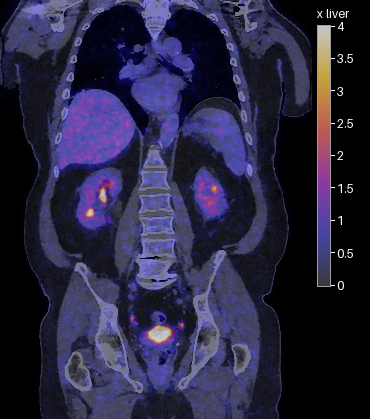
[18F]FDG PET/CT, coronal view; fused image.
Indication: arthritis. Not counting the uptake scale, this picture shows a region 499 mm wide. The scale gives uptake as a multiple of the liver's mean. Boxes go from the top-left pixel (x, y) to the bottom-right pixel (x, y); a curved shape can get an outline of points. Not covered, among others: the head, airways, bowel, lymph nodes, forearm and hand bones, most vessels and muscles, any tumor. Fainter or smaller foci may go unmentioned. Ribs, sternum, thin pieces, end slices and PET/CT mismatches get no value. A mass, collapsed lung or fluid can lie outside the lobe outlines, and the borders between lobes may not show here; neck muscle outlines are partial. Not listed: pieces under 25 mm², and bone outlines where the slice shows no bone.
The plane lies in the back part of the trunk.
| Structure | Location | Uptake |
|---|---|---|
| left kidney | (194, 166) to (225, 215) | mean uptake 1.3 times the liver's |
| right kidney | (76, 166) to (121, 227) | mean uptake 1.1 times the liver's |
| liver | (58, 89) to (134, 167) | mean uptake on this slice 1.0 times the whole liver's mean |
| left lower lobe | (180, 54) to (239, 120) | mean uptake 0.2 times the liver's |
| right lower lobe | outline (91, 53) (111, 55) (120, 66) (117, 71) (117, 77) (130, 80) (129, 92) (146, 113) (146, 124) (142, 132) (126, 105) (119, 99) (119, 96) (109, 92) (106, 88) (84, 87) (70, 94) (77, 55) | mean uptake 0.2 times the liver's |
| left upper lobe | (165, 8) to (229, 79) | mean uptake 0.2 times the liver's |
| right upper lobe | (77, 4) to (148, 65) | mean uptake 0.2 times the liver's |
| spleen | (192, 106) to (245, 174) | mean uptake 0.7 times the liver's |
| stomach | (183, 123) to (199, 133) | - |
| left atrium | (135, 76) to (173, 108) | mean uptake 0.8 times the liver's |
| aorta | (160, 111) to (179, 145) and (164, 38) to (181, 54) | mean uptake 0.8 times the liver's |
| right iliac vein | (130, 284) to (134, 288) | - |
| pulmonary artery | (174, 56) to (192, 68) and (122, 68) to (140, 75) | mean uptake 0.9 times the liver's |
| left gluteus maximus | (230, 376) to (248, 417) and (251, 323) to (255, 342) | mean uptake 0.3 times the liver's |
| right gluteus maximus | (74, 401) to (83, 418) | - |
| left gluteus medius | (213, 259) to (254, 340) | mean uptake 0.3 times the liver's |
| right gluteus medius | (59, 273) to (88, 357) | mean uptake 0.3 times the liver's |
| left gluteus minimus | outline (210, 296) (213, 296) (215, 308) (217, 309) (219, 318) (225, 328) (225, 332) (220, 330) (216, 324) (216, 320) (210, 309) | - |
| right gluteus minimus | (86, 298) to (99, 347) | mean uptake 0.4 times the liver's |
| left psoas | (171, 190) to (191, 263) | mean uptake 0.3 times the liver's |
| left iliopsoas | (188, 265) to (210, 290) | mean uptake 0.3 times the liver's |
| right psoas | (117, 190) to (138, 269) | mean uptake 0.3 times the liver's |
| right iliopsoas | (90, 274) to (117, 300) | mean uptake 0.3 times the liver's |
| left ilium, acetabulum and ischium | outline (217, 250) (224, 250) (225, 253) (210, 281) (209, 290) (207, 291) (207, 308) (218, 329) (218, 342) (214, 353) (207, 359) (207, 362) (197, 370) (184, 388) (179, 388) (179, 380) (182, 376) (190, 373) (193, 360) (194, 340) (196, 339) (198, 325) (198, 316) (193, 302) (194, 295) (205, 289) (213, 269) (213, 260) | mean uptake 0.3 times the liver's |
| right ilium, acetabulum and ischium | outline (77, 261) (81, 261) (86, 266) (92, 287) (108, 303) (113, 303) (116, 306) (115, 323) (125, 349) (127, 375) (129, 378) (139, 381) (141, 384) (140, 392) (133, 388) (133, 385) (120, 370) (113, 369) (105, 363) (103, 356) (96, 347) (95, 334) (99, 327) (101, 309) (83, 276) (75, 268) | mean uptake 0.3 times the liver's |
| sacrum | (138, 280) to (171, 288) | - |
| left femur | (233, 343) to (249, 373) | mean uptake 0.1 times the liver's |
| right femur | (65, 351) to (90, 389) | mean uptake 0.1 times the liver's |
| left scapula | outline (238, 0) (247, 1) (247, 19) (250, 23) (256, 21) (256, 27) (250, 29) (248, 32) (245, 28) (243, 14) (238, 13) (239, 5) (235, 3) | mean uptake 0.3 times the liver's |
| right scapula | outline (51, 0) (67, 0) (69, 3) (74, 0) (81, 0) (68, 5) (64, 9) (62, 13) (62, 32) (53, 30) (51, 27) (58, 20) | mean uptake 0.3 times the liver's |
| vertebrae (parts of 9 levels) | (144, 0) to (168, 12) and (145, 13) to (165, 25) and (147, 28) to (160, 39) and (142, 149) to (165, 167) and (138, 171) to (169, 189) and (138, 193) to (172, 212) and (140, 215) to (173, 234) and (138, 238) to (174, 257) and (135, 258) to (174, 278) | mean uptake 0.6 times the liver's |
| right ribs | (116, 0) to (128, 2) and (92, 8) to (102, 14) and (82, 23) to (89, 29) and (75, 38) to (81, 44) and (70, 55) to (76, 62) and (66, 73) to (73, 80) and (63, 89) to (69, 98) and (61, 108) to (67, 118) and (55, 133) to (61, 143) and (54, 166) to (57, 177) | - |
| left ribs | (181, 0) to (196, 8) and (171, 1) to (177, 3) and (168, 13) to (169, 18) and (206, 14) to (217, 20) and (220, 29) to (227, 35) and (226, 43) to (232, 50) and (230, 58) to (235, 65) and (233, 75) to (239, 83) and (238, 91) to (243, 102) and (241, 110) to (246, 122) and (246, 133) to (250, 143) and (247, 164) to (251, 175) | - |
Increased uptake in or close to the left kidney lies at (208, 201) to (212, 204) and (211, 185) to (215, 192); highest among them: peak uptake 3.3 times the liver's mean. On PET there is increased uptake at (85, 208) to (93, 217), (98, 186) to (106, 203) and (107, 183) to (110, 187), in or next to the right kidney (brightest of these: peak over 4 x liver, where the scale ends).
There is also increased uptake at (147, 325) to (171, 343) and (179, 323) to (182, 327) (highest among them: peak over 4 x liver, where the scale ends).